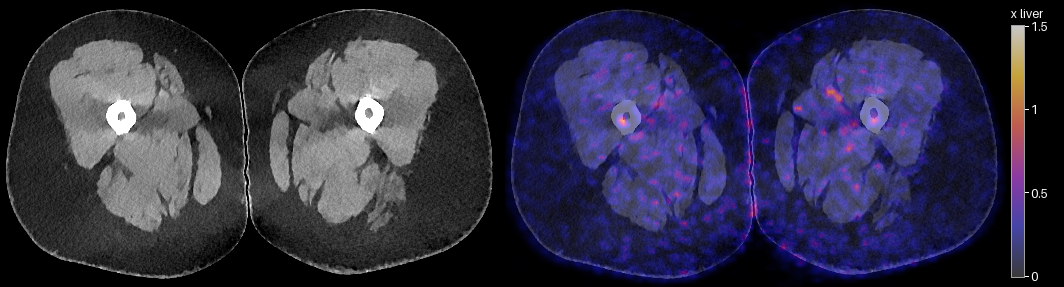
[18F]FDG PET/CT, axial slice; CT on the left, PET fused with CT on the right.
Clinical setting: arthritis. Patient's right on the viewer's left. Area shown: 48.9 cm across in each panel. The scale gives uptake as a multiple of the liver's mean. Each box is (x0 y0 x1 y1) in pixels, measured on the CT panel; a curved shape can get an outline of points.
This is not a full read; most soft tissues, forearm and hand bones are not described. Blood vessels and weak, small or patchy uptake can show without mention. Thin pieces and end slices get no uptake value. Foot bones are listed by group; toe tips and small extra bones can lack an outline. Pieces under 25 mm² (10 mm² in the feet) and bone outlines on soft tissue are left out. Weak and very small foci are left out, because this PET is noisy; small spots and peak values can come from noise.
Thighs.
On this slice:
Left femur: (356 95 384 132); about 0.3 x liver
Right femur: (106 98 135 134); about 0.3 x liver